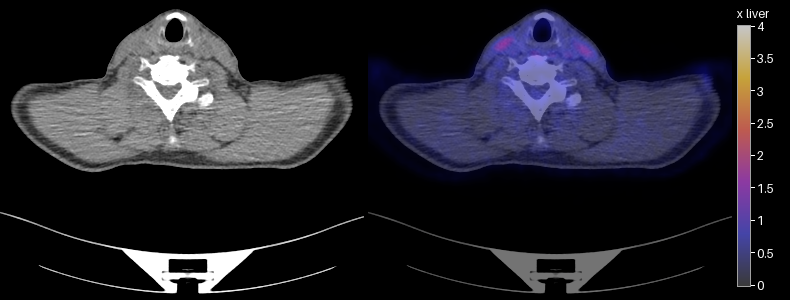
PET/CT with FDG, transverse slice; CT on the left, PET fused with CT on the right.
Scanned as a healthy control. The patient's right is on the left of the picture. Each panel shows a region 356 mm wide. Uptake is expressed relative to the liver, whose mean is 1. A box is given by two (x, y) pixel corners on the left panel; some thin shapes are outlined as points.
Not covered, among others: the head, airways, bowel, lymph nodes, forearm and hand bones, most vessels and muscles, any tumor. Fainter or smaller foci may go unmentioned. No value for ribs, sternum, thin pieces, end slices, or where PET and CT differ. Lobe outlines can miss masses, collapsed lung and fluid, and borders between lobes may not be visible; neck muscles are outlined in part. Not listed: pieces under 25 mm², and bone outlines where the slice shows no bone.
Lower neck.
Right lobe of the thyroid at (150, 39)-(157, 51). Left paraspinal muscles (part) (178, 106)-(208, 144): about 0.4 x liver. Right paraspinal muscles (part) (132, 102)-(162, 141): about 0.5 x liver. Vertebrae (parts of three levels), (141, 57)-(192, 78) and outline (184, 71) (188, 73) (187, 82) (206, 79) (208, 84) (198, 85) (195, 98) (183, 102) (171, 119) (139, 84) (132, 81) (133, 77) (151, 80) (152, 73) (168, 80) and (198, 93)-(212, 107), about 0.6 x liver.
Focal uptake in the lower neck, right of the midline, in front of the spine, at (130, 39)-(141, 48): up to 1.6 x liver.